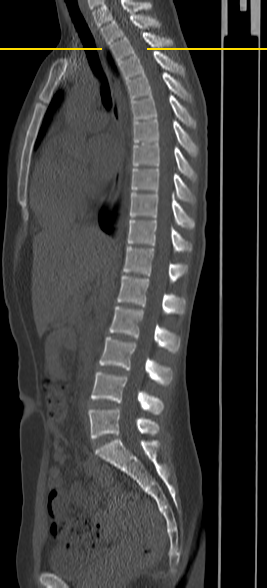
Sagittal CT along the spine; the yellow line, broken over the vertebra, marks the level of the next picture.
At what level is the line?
The slice is at T3.
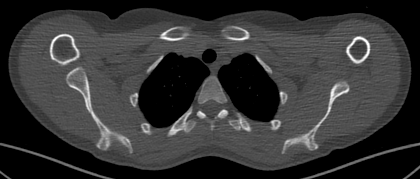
CT, axial slice, bone window.
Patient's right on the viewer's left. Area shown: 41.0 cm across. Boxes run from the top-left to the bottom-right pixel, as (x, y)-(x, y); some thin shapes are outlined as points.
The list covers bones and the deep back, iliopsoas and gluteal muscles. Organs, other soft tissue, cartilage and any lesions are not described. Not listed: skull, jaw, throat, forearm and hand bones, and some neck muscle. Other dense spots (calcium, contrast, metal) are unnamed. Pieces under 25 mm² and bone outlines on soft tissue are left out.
[{"structure": "T3 vertebra", "location": "(198, 77)-(226, 103)"}, {"structure": "part of T4", "location": "(184, 120)-(195, 131) and (228, 120)-(240, 130) and (218, 109)-(227, 117) and (198, 111)-(204, 117)"}, {"structure": "left 1st rib", "location": "(256, 55)-(270, 73)"}, {"structure": "left 2nd rib", "location": "(281, 91)-(287, 103)"}, {"structure": "left 3rd rib", "location": "(271, 120)-(280, 130)"}, {"structure": "left 4th rib", "location": "(236, 114)-(251, 131)"}, {"structure": "right 1st rib", "location": "(147, 55)-(163, 71)"}, {"structure": "right 2nd rib", "location": "(130, 92)-(137, 105)"}, {"structure": "right 3rd rib", "location": "(141, 123)-(150, 134)"}, {"structure": "right 4th rib", "location": "(167, 108)-(193, 136)"}, {"structure": "left clavicle", "location": "(223, 26)-(249, 40)"}, {"structure": "right clavicle", "location": "(159, 26)-(189, 41)"}, {"structure": "left humerus", "location": "(345, 36)-(370, 64)"}, {"structure": "right humerus", "location": "(49, 33)-(80, 67)"}, {"structure": "left scapula", "location": "outline (339, 79) (348, 83) (349, 90) (333, 102) (328, 116) (318, 128) (315, 134) (317, 147) (309, 149) (295, 144) (283, 151) (286, 139) (303, 135) (324, 115) (330, 89)"}, {"structure": "right scapula", "location": "outline (78, 66) (85, 71) (94, 111) (111, 131) (129, 139) (131, 151) (116, 142) (106, 149) (97, 146) (98, 128) (86, 110) (81, 94) (66, 82) (68, 72)"}, {"structure": "left deep back muscles", "location": "(216, 123)-(240, 144)"}, {"structure": "right deep back muscles", "location": "(184, 123)-(209, 142)"}]